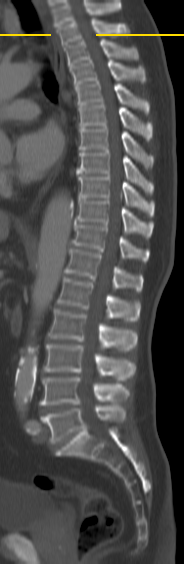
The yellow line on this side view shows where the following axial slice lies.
The line runs through the body of T2.
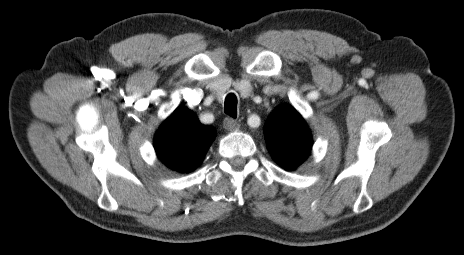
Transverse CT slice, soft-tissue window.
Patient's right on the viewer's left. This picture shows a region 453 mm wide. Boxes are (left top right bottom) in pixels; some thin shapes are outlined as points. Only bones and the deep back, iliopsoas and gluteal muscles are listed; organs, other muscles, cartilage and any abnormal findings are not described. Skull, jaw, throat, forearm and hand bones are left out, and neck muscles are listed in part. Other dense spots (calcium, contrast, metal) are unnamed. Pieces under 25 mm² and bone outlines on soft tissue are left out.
[{"structure": "T2 vertebra", "location": "(219 132 255 156) and outline 219,166 229,167 235,172 242,172 244,169 254,167 254,170 243,178 240,186 243,203 238,202 235,180 232,175"}, {"structure": "part of T3", "location": "(256 169 271 183) and (206 171 218 183) and (246 160 257 168) and (219 161 229 166)"}, {"structure": "left 1st rib", "location": "(289 91 311 117)"}, {"structure": "left 2nd rib", "location": "(313 140 326 162)"}, {"structure": "left 3rd rib", "location": "outline 261,159 289,174 315,179 305,187 281,182 274,179"}, {"structure": "right 1st rib", "location": "(158 95 178 119)"}, {"structure": "right 2nd rib", "location": "(141 143 155 163)"}, {"structure": "right 3rd rib", "location": "(164 166 209 188)"}, {"structure": "left clavicle", "location": "(247 51 281 75)"}, {"structure": "right clavicle", "location": "(184 54 218 79)"}, {"structure": "right humerus", "location": "(75 102 101 132)"}, {"structure": "left scapula", "location": "outline 370,120 384,122 391,135 374,155 374,166 366,183 371,205 356,211 354,205 361,190 360,179 345,176 332,186 355,160 361,128"}, {"structure": "right scapula", "location": "outline 102,125 117,151 116,161 142,185 120,176 109,176 106,184 117,205 114,209 100,206 102,185 92,171 94,157 76,141 79,133 90,133"}, {"structure": "left deep back muscles", "location": "(244 177 274 202)"}, {"structure": "right deep back muscles", "location": "(204 177 232 203)"}]